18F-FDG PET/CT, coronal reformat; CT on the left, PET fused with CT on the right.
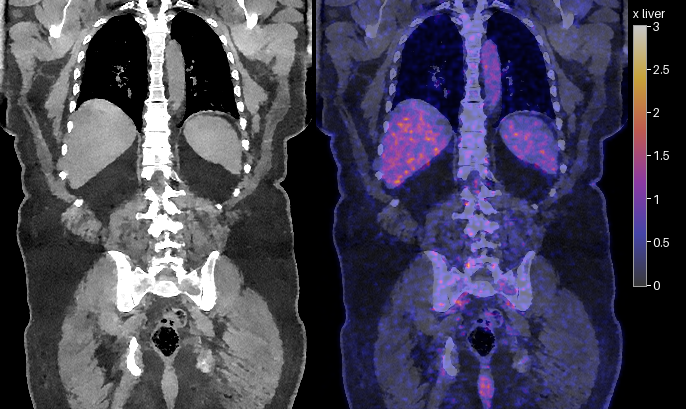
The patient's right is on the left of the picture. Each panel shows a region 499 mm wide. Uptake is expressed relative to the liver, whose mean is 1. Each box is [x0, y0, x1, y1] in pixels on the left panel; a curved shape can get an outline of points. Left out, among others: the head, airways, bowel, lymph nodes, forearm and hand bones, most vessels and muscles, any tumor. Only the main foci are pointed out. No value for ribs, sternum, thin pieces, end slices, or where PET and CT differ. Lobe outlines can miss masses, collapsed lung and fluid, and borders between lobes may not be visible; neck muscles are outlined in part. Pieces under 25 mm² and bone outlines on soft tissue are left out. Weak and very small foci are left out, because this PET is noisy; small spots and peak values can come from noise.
The plane lies in the back part of the trunk.
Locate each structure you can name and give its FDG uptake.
Structures:
- Liver: [65, 99, 134, 188]; mean uptake on this slice 1.0 times the whole liver's mean
- Lower lobe of the left lung: [180, 49, 237, 124]; about 0.2 x liver
- Lower lobe of the right lung: [77, 45, 146, 129]; about 0.2 x liver
- Upper lobe of the left lung: [171, 10, 225, 57]; about 0.2 x liver
- Upper lobe of the right lung: [86, 13, 144, 60]; about 0.3 x liver
- Spleen: [183, 114, 240, 173]; about 0.8 x liver
- Aorta: [166, 40, 184, 107]; about 0.9 x liver
- Left paraspinal muscles: [177, 208, 210, 258]; about 0.4 x liver
- Right paraspinal muscles: [130, 231, 154, 260]; about 0.3 x liver
- Left gluteus maximus: [220, 290, 279, 408]; about 0.2 x liver
- Right gluteus maximus: [62, 310, 105, 408]; about 0.2 x liver
- Left gluteus medius: [214, 255, 241, 305]; about 0.2 x liver
- Right gluteus medius: [77, 255, 115, 314]; about 0.2 x liver
- Left iliac bone: [200, 250, 218, 309]; about 0.5 x liver
- Left ischium: [199, 359, 205, 365]
- Right iliac bone: [107, 250, 132, 310]; about 0.6 x liver
- Right pelvic bone: [126, 336, 140, 375]; about 0.3 x liver
- Sacrum: [129, 268, 201, 304]; about 0.6 x liver
- Left scapula: outline 236,0 243,0 244,7 248,13 256,13 256,23 254,24 254,27 248,27 244,9
- Right scapula: outline 68,0 70,0 64,11 64,20 62,21 60,33 57,35 57,38 53,38 49,34 49,28 51,27 51,24 59,24 61,22 63,19 63,9; about 0.2 x liver
- Vertebrae (parts of 18 levels): [138, 0, 146, 2] and outline 132,0 136,3 144,3 146,5 146,10 151,14 151,17 147,17 146,12 142,12 137,8 133,8 130,2 and [158, 1, 172, 15] and [145, 15, 167, 30] and [147, 31, 165, 45] and [149, 46, 164, 57] and [149, 59, 163, 72] and [149, 73, 163, 85] and [147, 88, 165, 100] and [145, 101, 167, 114] and [145, 116, 168, 130] and [143, 131, 168, 145] and [142, 148, 169, 163] and [143, 165, 169, 178] and outline 166,185 169,185 175,190 183,190 182,194 167,196 170,212 166,210 163,200 161,199 163,198 and [144, 188, 157, 214] and [170, 200, 179, 213] and outline 149,204 151,204 154,218 156,219 159,214 165,214 166,219 173,221 176,229 174,232 165,227 155,235 153,218 135,217 138,211 145,213 149,208 and [177, 221, 181, 229] and [147, 224, 154, 234] and outline 166,233 170,241 176,241 178,244 177,247 174,245 166,245 165,247 158,248 156,250 155,245 165,239 and [152, 251, 181, 263] and [152, 265, 163, 270] and [171, 265, 181, 270]; about 0.6 x liver
- Right ribs: [119, 3, 132, 9] and [136, 18, 143, 24] and [94, 19, 104, 25] and [83, 35, 90, 44] and [77, 53, 83, 62] and [74, 69, 79, 79] and [73, 84, 78, 94] and [69, 101, 75, 112] and [68, 121, 71, 132] and [62, 145, 65, 154] and [59, 173, 64, 179] and [74, 199, 81, 205]
- Left ribs: [177, 0, 192, 8] and [167, 15, 172, 20] and [206, 19, 215, 25] and [219, 35, 226, 44] and [227, 53, 232, 63] and [232, 71, 237, 79] and [235, 86, 239, 97] and [237, 101, 242, 112] and [240, 119, 245, 129] and [242, 139, 248, 149] and [244, 165, 249, 172] and [171, 170, 177, 179] and [233, 189, 238, 195] and [216, 204, 220, 209]